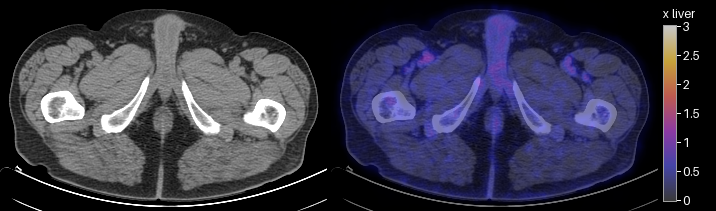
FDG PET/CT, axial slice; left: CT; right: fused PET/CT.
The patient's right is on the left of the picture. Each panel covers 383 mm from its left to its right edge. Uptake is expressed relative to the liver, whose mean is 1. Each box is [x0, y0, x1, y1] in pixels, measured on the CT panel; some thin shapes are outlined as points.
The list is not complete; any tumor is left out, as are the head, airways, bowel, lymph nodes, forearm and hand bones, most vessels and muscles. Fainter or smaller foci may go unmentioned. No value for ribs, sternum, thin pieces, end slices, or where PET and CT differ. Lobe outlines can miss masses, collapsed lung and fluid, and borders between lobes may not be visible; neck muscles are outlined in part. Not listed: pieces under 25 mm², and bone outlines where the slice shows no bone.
Pelvic level.
Left gluteus maximus, [180, 141, 278, 187], mean uptake 0.3 times the liver's. Right gluteus maximus, [47, 134, 142, 181], mean uptake 0.3 times the liver's. Left inferior pubic (ischiopubic) ramus and ischium, outline 182,81 196,104 219,125 216,133 205,133 196,124 182,92, mean uptake 0.5 times the liver's. The right inferior pubic (ischiopubic) ramus and ischium are at outline 146,77 148,84 129,122 119,132 106,132 102,128 101,117 127,105, mean uptake 0.5 times the liver's. The left femur is at [244, 98, 285, 131], mean uptake 0.5 times the liver's. The right femur is at [41, 90, 83, 122], mean uptake 0.5 times the liver's.